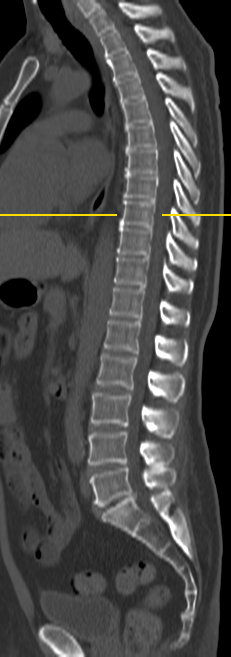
The yellow line on this side view shows where the following axial slice lies.
The line crosses the T9 vertebral body.
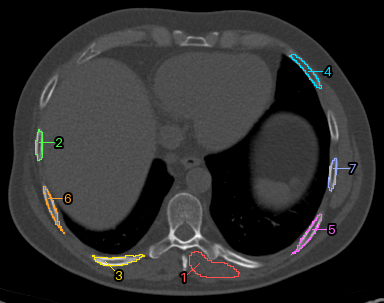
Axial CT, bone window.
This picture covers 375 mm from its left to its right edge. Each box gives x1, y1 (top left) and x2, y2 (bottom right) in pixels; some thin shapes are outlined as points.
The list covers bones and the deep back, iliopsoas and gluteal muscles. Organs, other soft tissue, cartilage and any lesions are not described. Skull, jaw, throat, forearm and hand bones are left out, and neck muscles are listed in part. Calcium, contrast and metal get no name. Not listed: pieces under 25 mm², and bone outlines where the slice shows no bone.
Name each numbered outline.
1: left deep back muscles
2: right 7th rib
3: right 9th rib
4: left 5th rib
5: left 8th rib
6: right 8th rib
7: left 7th rib
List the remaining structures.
Part of T8: x1=182 y1=254 x2=187 y2=267
T9 vertebra: x1=149 y1=192 x2=216 y2=259
Left 6th rib: x1=328 y1=111 x2=338 y2=140
Left 9th rib: x1=222 y1=249 x2=259 y2=267
Right 5th rib: x1=77 y1=44 x2=99 y2=63
Right 6th rib: x1=40 y1=75 x2=56 y2=108
Sternum: x1=177 y1=34 x2=212 y2=45
Right deep back muscles: x1=129 y1=251 x2=179 y2=274